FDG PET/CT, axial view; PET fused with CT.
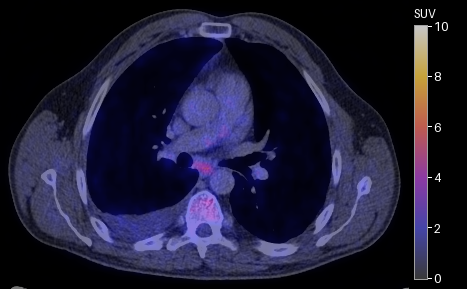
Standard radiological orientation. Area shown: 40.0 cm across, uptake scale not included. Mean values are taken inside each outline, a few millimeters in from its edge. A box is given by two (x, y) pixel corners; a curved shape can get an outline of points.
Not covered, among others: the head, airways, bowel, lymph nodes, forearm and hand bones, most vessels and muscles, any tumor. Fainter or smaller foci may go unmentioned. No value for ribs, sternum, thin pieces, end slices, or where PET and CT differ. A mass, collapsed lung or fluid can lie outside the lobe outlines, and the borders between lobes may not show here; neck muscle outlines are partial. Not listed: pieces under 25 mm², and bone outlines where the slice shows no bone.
Chest.
| Structure | Location | Uptake |
|---|---|---|
| left lower lobe | (231, 174)-(325, 242) | SUVmean about 0.5 |
| right lower lobe | (94, 166)-(197, 214) | SUVmean about 0.6 |
| left upper lobe | (226, 38)-(330, 188) | SUVmean about 0.4 |
| right upper lobe | (87, 38)-(220, 197) | SUVmean about 0.5 |
| aorta | (181, 92)-(217, 125) and (209, 169)-(234, 194) | SUVmean about 1.6 |
| pulmonary artery | outline (220, 72) (236, 72) (247, 81) (247, 100) (242, 113) (207, 147) (193, 151) (169, 150) (177, 138) (198, 129) (211, 128) (217, 123) (220, 103) (212, 78) and (257, 168)-(268, 179) | SUVmean about 1.6 |
| left deep back muscles | (208, 246)-(251, 267) | SUVmean about 0.9 |
| right deep back muscles | (157, 246)-(197, 265) | SUVmean about 1.0 |
| left scapula | outline (364, 177) (369, 178) (370, 188) (357, 200) (349, 221) (323, 244) (316, 245) (321, 237) (334, 232) (348, 220) (356, 201) (357, 185) | - |
| right scapula | outline (49, 169) (54, 170) (56, 174) (55, 193) (61, 210) (74, 228) (90, 240) (90, 245) (76, 234) (60, 212) (52, 186) (42, 178) (42, 174) | - |
| sternum | (199, 23)-(231, 37) | - |
| vertebrae (parts of two levels) | (168, 191)-(237, 250) and (198, 246)-(205, 256) | SUVmean about 2.8 |
| right ribs | outline (106, 81) (108, 82) (99, 108) (94, 115) (90, 128) (83, 137) (87, 115) and (77, 171)-(86, 203) and (92, 218)-(111, 242) and (135, 234)-(167, 250) | - |
| left ribs | (305, 72)-(328, 114) and (332, 151)-(340, 183) and (314, 204)-(331, 233) and (257, 241)-(294, 254) | - |
A focus of increased uptake lies in the chest, near the midline, next to the right lower lobe and the aorta, at (194, 163)-(211, 172); peak SUV 4.8 in this picture.